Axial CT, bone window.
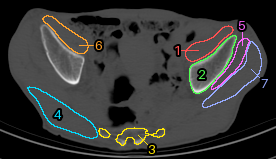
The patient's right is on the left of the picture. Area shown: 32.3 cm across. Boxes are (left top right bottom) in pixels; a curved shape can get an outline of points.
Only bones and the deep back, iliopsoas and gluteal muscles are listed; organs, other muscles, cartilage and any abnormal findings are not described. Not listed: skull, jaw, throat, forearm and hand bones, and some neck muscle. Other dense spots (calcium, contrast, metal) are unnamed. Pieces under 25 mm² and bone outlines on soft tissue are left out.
Pelvis.
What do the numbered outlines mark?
1: left iliopsoas muscle
2: left iliac bone
3: coccyx or lowest sacrum
4: right gluteus maximus
5: left gluteus minimus
6: right iliopsoas muscle
7: left gluteus medius
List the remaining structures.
Right iliac bone: (39 24 83 84)
Left gluteus maximus: (168 98 236 140)
Right gluteus medius: (12 29 45 87) and (55 90 66 99)
Right gluteus minimus: outline 30,26 36,30 42,53 59,81 45,73 33,60 29,50